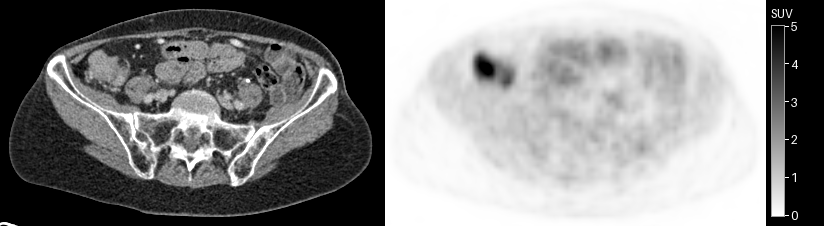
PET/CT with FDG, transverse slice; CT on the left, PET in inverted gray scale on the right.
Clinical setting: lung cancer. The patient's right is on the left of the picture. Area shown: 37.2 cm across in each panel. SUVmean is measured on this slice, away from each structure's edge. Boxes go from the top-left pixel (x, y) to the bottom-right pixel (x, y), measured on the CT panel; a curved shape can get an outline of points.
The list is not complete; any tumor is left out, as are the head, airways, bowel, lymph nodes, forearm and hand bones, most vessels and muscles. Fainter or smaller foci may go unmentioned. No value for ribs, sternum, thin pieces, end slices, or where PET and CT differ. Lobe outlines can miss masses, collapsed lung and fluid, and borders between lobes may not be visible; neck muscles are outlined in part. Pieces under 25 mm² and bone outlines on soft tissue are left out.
Pelvic level.
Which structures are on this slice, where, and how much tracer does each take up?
On this slice:
Left iliac artery: (235, 101) to (244, 109)
Right iliac artery: (144, 95) to (152, 102)
Left iliac vein: (218, 95) to (234, 109)
Right iliac vein: (155, 89) to (167, 102)
Left deep back muscles: (195, 163) to (224, 186); SUVmean about 0.8
Right deep back muscles: (158, 160) to (184, 183); SUVmean about 0.8
Left gluteus maximus: (258, 166) to (275, 175)
Right gluteus maximus: (82, 144) to (129, 172); SUVmean about 0.7
Left gluteus medius: outline (330, 96) (334, 98) (335, 108) (326, 131) (281, 159) (262, 163) (267, 150) (282, 133) (314, 112); SUVmean about 0.7
Right gluteus medius: outline (48, 83) (57, 84) (71, 101) (101, 121) (118, 139) (120, 151) (105, 148) (68, 125) (51, 102); SUVmean about 0.8
Left iliacus: outline (308, 89) (311, 89) (309, 97) (297, 111) (274, 122) (262, 122) (271, 107) (291, 103); SUVmean about 0.9
Left psoas: (238, 84) to (261, 106); SUVmean about 0.8
Right iliacus: outline (76, 79) (91, 89) (129, 104) (132, 108) (122, 111) (101, 105) (79, 89); SUVmean about 1.0
Right psoas: (125, 76) to (152, 100); SUVmean about 1.0
Left ilium: outline (321, 67) (331, 70) (334, 75) (335, 91) (281, 129) (261, 153) (252, 174) (240, 185) (231, 185) (228, 174) (231, 161) (244, 151) (251, 136) (261, 127) (278, 123) (305, 105) (315, 89); SUVmean about 1.0
Right ilium: outline (59, 53) (64, 55) (72, 82) (85, 96) (104, 109) (132, 115) (135, 138) (144, 144) (144, 152) (154, 166) (150, 179) (141, 177) (130, 165) (127, 150) (107, 119) (73, 97) (48, 74) (48, 63); SUVmean about 0.9
Sacrum: (135, 107) to (254, 171); SUVmean about 1.1
Vertebra: (191, 90) to (209, 97)
There is increased uptake outside the named organs at (92, 57) to (108, 76) (peak over SUV 5, where the scale ends).